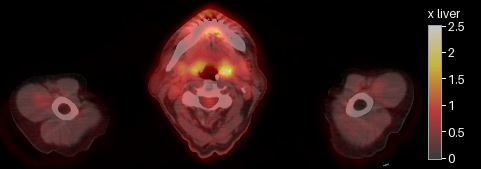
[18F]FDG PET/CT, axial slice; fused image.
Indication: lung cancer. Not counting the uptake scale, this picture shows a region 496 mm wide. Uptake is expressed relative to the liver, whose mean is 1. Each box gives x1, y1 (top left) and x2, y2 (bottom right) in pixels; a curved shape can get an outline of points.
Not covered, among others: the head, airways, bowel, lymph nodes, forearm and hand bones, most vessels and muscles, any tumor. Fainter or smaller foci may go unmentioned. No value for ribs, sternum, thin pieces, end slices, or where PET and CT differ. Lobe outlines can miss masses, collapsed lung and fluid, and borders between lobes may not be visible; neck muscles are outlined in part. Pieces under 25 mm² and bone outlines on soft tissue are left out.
Level of the upper cervical spine.
Left humerus, x1=347 y1=92 x2=373 y2=116, mean uptake 0.2 times the liver's. Right humerus x1=51 y1=96 x2=76 y2=119: mean uptake 0.3 times the liver's. The cervical vertebra is at x1=182 y1=81 x2=231 y2=107.
A focus of increased uptake lies at the level of the upper neck, left of the midline, in front of the spine, at x1=219 y1=62 x2=232 y2=75; peak uptake 2.1 times the liver's mean. Focal uptake at the level of the upper neck, right of the midline, in front of the spine, at x1=191 y1=62 x2=202 y2=73: peak uptake 1.7 times the liver's mean.